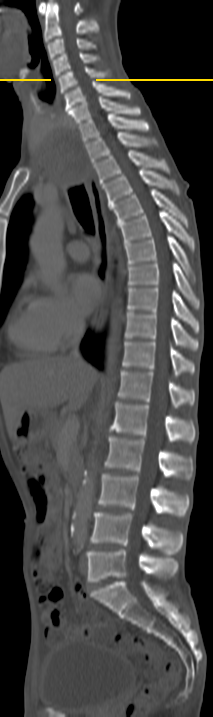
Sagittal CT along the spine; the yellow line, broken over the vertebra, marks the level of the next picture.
The slice is at C5.
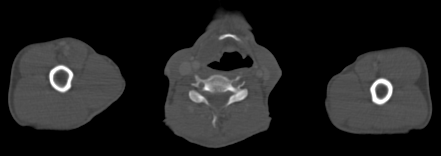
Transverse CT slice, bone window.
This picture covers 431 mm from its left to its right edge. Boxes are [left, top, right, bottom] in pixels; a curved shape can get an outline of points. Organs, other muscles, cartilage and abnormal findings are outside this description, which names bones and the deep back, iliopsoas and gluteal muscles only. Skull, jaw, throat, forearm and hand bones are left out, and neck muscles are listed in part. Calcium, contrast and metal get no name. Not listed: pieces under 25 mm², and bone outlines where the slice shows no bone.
On this slice:
- C5 vertebra: [192, 75, 247, 106] and [188, 90, 207, 103] and [212, 115, 217, 126]
- Part of C6: [192, 90, 204, 99]
- Left humerus: [370, 77, 392, 105]
- Right humerus: [49, 64, 73, 93]
- Right deep back muscles (part): [196, 120, 203, 126]